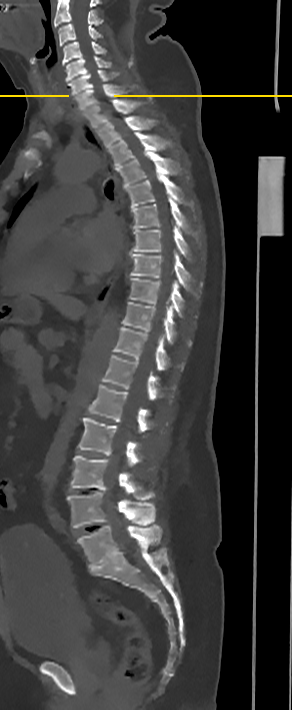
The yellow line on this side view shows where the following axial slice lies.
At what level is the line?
The line runs through the body of C7.
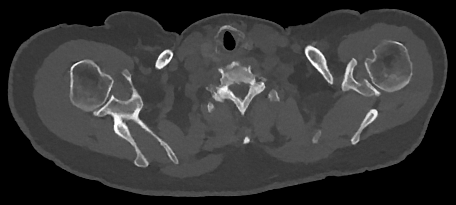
Transverse CT slice, bone window.
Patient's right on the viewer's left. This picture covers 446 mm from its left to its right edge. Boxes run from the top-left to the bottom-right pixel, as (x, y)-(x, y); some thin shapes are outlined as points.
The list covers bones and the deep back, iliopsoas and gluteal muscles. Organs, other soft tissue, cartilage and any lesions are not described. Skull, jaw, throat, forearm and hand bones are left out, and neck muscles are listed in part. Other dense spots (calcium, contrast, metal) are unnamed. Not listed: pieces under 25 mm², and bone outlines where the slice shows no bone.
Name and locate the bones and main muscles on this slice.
Structures:
C7 vertebra: (207, 66)-(254, 108) and (245, 84)-(263, 105)
Part of T1: (256, 84)-(278, 103) and (207, 98)-(220, 114) and (242, 127)-(251, 145)
Left clavicle: outline (304, 41) (314, 44) (320, 50) (331, 79) (328, 79) (324, 72) (308, 59) (301, 46)
Right clavicle: (156, 47)-(174, 66)
Left humerus: (365, 38)-(412, 91)
Right humerus: (69, 60)-(112, 111)
Left scapula: (341, 57)-(383, 97) and outline (368, 109) (377, 110) (377, 117) (361, 130) (357, 145) (350, 145) (351, 138) (359, 128) (359, 124)
Right scapula: outline (110, 93) (118, 101) (137, 101) (135, 117) (174, 153) (177, 163) (169, 160) (151, 137) (141, 134) (137, 136) (137, 142) (149, 165) (146, 168) (136, 166) (136, 150) (113, 131) (112, 119) (90, 112) (99, 107)
Left deep back muscles: (249, 99)-(273, 135)
Right deep back muscles: (211, 105)-(237, 138)